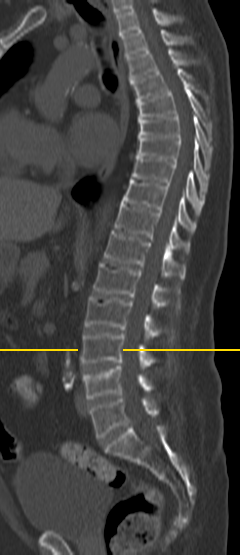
The yellow line on this side view shows where the following axial slice lies.
Level: L3.
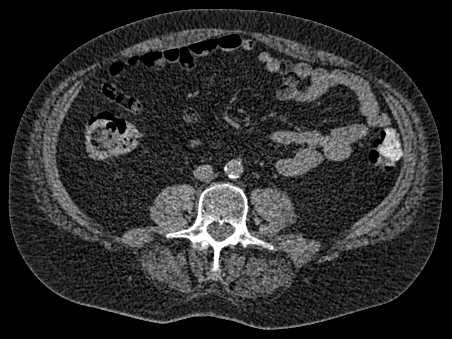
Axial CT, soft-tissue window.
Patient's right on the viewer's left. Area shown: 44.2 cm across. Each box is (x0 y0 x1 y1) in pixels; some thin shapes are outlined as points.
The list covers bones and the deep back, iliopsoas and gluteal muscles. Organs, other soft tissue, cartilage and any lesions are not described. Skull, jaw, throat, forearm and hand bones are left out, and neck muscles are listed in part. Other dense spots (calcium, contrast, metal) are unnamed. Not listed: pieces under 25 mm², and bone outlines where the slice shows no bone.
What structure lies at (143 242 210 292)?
Right paraspinal muscles.
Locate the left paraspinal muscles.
At (223 251 289 298).
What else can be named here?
L3: outline 223,183 239,188 246,196 244,224 247,233 272,249 255,243 243,246 241,241 227,244 219,250 218,269 214,270 214,248 209,241 200,239 193,243 187,236 167,234 192,227 199,213 203,191
Right psoas muscle: (153 185 193 229)
Left psoas muscle: (253 190 292 235)